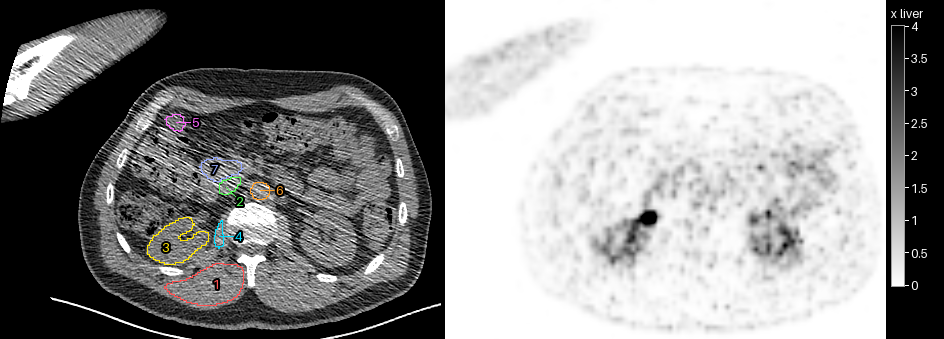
FDG PET/CT, transverse slice; left: CT; right: PET, darker meaning more uptake.
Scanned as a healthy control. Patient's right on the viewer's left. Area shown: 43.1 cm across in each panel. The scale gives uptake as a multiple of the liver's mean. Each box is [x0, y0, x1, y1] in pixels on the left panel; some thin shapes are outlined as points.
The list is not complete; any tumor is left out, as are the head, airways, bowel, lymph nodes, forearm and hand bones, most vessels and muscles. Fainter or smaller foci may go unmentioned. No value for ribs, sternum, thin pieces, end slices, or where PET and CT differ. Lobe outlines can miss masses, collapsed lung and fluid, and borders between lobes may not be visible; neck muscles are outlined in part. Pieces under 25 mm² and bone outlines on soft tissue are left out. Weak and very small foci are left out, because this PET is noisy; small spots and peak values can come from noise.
The slice passes through the abdomen.
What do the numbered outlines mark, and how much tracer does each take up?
1: right deep back muscles, mean uptake 0.1 times the liver's
2: inferior vena cava, mean uptake 0.8 times the liver's
3: right kidney, mean uptake 1.6 times the liver's
4: right psoas
5: gallbladder
6: aorta, mean uptake 1.1 times the liver's
7: pancreas, mean uptake 0.6 times the liver's
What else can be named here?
Left kidney: [301, 211, 357, 267]; mean uptake 1.8 times the liver's
Left deep back muscles: [258, 263, 328, 309]; mean uptake 0.1 times the liver's
Left psoas: [278, 217, 290, 248]
Right humerus: [5, 93, 16, 104]
Vertebrae (parts of two levels): [228, 203, 274, 225] and outline 241,255 247,255 249,258 259,255 265,258 254,267 254,285 248,285 248,267 246,264 238,262; mean uptake 0.4 times the liver's
Right ribs: [117, 149, 126, 166] and [107, 184, 113, 202] and [117, 232, 128, 251] and [160, 267, 180, 274]
Left ribs: [388, 127, 397, 132] and [397, 160, 402, 176] and [400, 203, 407, 222] and [366, 254, 382, 273] and [318, 274, 336, 280]
On PET there is increased uptake at [305, 215, 312, 223], [320, 242, 326, 254] and [331, 224, 350, 255], in or next to the left kidney (highest among them: peak above 4 times the liver's mean, the top of the scale). On PET there is increased uptake at [165, 256, 175, 263], [177, 246, 189, 256] and [180, 209, 212, 244], in or next to the right kidney (highest among them: peak above 4 times the liver's mean, the top of the scale).